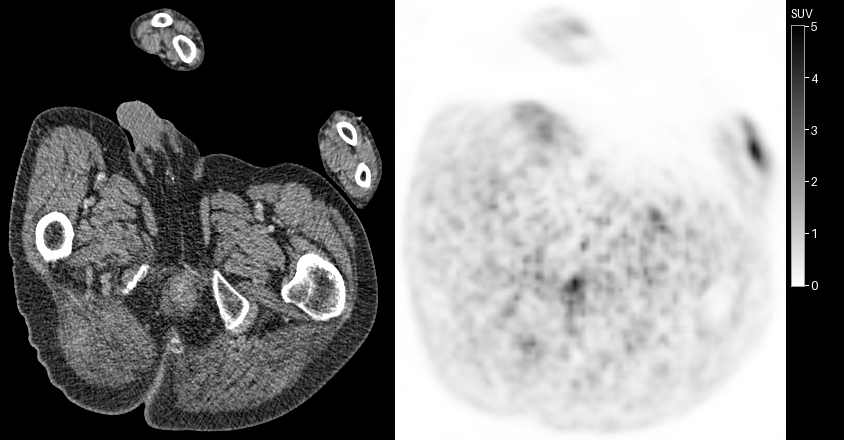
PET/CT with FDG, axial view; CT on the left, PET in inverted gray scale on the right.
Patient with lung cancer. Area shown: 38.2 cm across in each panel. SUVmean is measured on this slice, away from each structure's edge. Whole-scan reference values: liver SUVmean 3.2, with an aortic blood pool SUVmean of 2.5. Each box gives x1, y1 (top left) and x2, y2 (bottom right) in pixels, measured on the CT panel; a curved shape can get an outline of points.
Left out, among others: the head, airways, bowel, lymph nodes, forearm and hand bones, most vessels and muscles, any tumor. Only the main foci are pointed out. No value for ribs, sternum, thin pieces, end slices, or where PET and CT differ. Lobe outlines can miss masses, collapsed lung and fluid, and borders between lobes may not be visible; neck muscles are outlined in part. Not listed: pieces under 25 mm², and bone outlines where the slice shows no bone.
The slice passes through the pelvis.
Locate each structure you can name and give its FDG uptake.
[{"structure": "left gluteus maximus", "location": "x1=179 y1=324 x2=327 y2=409", "uptake": "mean SUV 0.7"}, {"structure": "right gluteus maximus", "location": "x1=54 y1=285 x2=150 y2=381", "uptake": "mean SUV 0.9"}, {"structure": "left pelvic bone", "location": "x1=211 y1=270 x2=248 y2=331", "uptake": "mean SUV 1.0"}, {"structure": "right pelvic bone", "location": "x1=125 y1=265 x2=147 y2=292"}, {"structure": "coccyx or lowest sacrum", "location": "x1=171 y1=338 x2=181 y2=352"}, {"structure": "left femur", "location": "x1=282 y1=255 x2=346 y2=320", "uptake": "mean SUV 0.6"}, {"structure": "right femur", "location": "x1=35 y1=211 x2=73 y2=261", "uptake": "mean SUV 0.7"}]